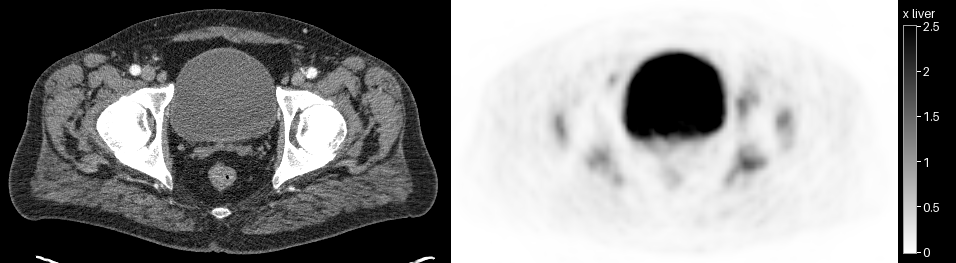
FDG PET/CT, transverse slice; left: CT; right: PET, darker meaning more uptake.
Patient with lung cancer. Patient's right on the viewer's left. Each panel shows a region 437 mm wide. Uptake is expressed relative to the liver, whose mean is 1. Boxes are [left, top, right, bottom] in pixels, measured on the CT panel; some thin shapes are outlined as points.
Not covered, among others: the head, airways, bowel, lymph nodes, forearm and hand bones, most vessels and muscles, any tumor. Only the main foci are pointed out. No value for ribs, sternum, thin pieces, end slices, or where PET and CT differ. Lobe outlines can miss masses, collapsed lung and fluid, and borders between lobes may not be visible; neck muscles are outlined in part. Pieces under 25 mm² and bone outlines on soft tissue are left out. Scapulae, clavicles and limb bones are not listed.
The slice passes through the pelvis.
Structures:
Left iliac or femoral artery: [306, 66, 317, 78]
Right iliac or femoral artery: [129, 65, 140, 75]
Left iliac or femoral vein: [291, 71, 305, 85]
Right iliac or femoral vein: [141, 66, 154, 81]
Left gluteus maximus: [249, 165, 407, 232]; mean uptake 0.2 times the liver's
Right gluteus maximus: [37, 162, 191, 230]; mean uptake 0.2 times the liver's
Left gluteus medius: [357, 110, 396, 172]; mean uptake 0.2 times the liver's
Right gluteus medius: [44, 103, 80, 164]; mean uptake 0.2 times the liver's
Left gluteus minimus: outline 368,99 373,100 370,127 362,144 349,156
Right gluteus minimus: outline 75,119 80,133 93,155 81,152 75,144 71,130
Left iliopsoas: [314, 68, 353, 96]; mean uptake 0.2 times the liver's
Right iliopsoas: [97, 66, 133, 92]; mean uptake 0.2 times the liver's
Left hip bone: [272, 86, 333, 187]; mean uptake 0.9 times the liver's
Right hip bone: [117, 85, 174, 184]; mean uptake 0.5 times the liver's
Coccyx or lowest sacrum: [212, 208, 230, 218]
There is increased uptake at [175, 53, 272, 137] (peak over 2.5 x liver, where the scale ends).